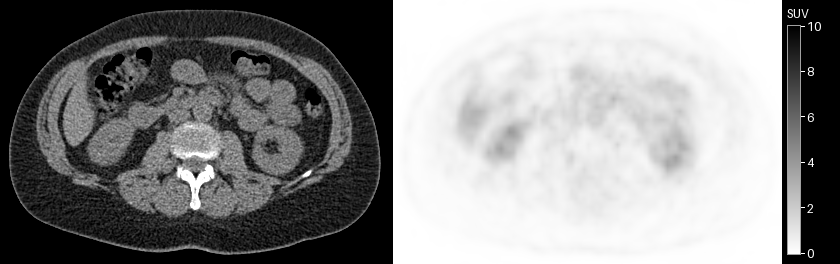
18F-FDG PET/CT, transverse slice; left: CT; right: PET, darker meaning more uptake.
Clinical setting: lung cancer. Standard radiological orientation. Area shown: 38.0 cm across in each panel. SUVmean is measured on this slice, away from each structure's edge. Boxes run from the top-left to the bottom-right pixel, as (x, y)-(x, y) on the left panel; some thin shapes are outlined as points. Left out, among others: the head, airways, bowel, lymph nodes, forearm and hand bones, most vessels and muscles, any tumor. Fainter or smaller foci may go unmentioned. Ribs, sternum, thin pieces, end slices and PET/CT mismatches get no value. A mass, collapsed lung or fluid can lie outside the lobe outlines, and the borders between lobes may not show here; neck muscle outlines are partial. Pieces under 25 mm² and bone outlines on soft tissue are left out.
Abdomen.
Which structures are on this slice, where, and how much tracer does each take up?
Left kidney, (252, 126)-(302, 174), SUVmean about 2.4. Right kidney (87, 118)-(134, 163): SUVmean about 2.7. Liver, (63, 77)-(94, 145), SUVmean about 2.2. Pancreas at (161, 97)-(177, 110). Aorta, (192, 104)-(212, 120), SUVmean about 1.8. Inferior vena cava at (169, 109)-(189, 122). Left deep back muscles (201, 178)-(265, 216): SUVmean about 0.6. Right deep back muscles (123, 178)-(188, 213): SUVmean about 0.6. Left psoas (223, 132)-(245, 168): SUVmean about 0.7. Right psoas, (144, 132)-(168, 168), SUVmean about 0.8. Vertebrae (parts of two levels): (206, 164)-(214, 177) and (176, 166)-(182, 176) and (181, 171)-(209, 208).